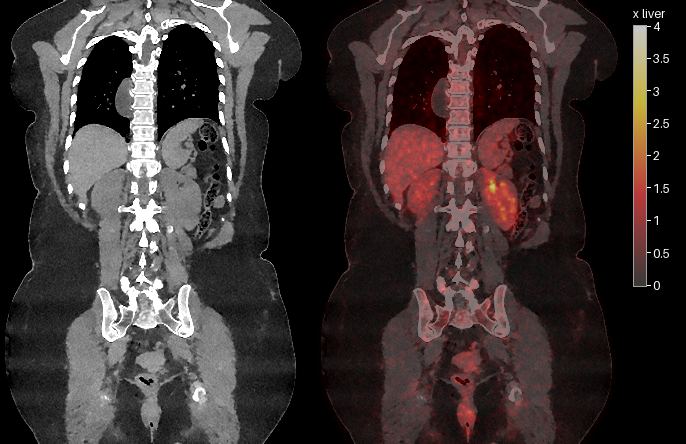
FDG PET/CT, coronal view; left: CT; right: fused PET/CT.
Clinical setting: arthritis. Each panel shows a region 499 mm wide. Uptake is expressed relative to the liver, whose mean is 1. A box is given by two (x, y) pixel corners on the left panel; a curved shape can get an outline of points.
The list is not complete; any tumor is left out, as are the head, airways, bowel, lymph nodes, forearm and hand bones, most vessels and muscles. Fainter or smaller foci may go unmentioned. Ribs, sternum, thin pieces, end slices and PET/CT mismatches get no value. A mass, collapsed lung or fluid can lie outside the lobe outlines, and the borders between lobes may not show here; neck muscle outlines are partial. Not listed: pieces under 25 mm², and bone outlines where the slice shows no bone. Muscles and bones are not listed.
The plane lies in the back part of the trunk.
Anatomy and uptake:
- Left kidney: (162, 168)-(200, 229); mean uptake 1.3 times the liver's
- Right kidney: (91, 168)-(124, 210); mean uptake 1.1 times the liver's
- Liver: (69, 124)-(127, 202); here 1.0 times the whole liver's mean
- Left lower lobe: (158, 34)-(219, 138); mean uptake 0.3 times the liver's
- Right lower lobe: (74, 53)-(131, 139); mean uptake 0.3 times the liver's
- Left upper lobe: (169, 23)-(216, 74); mean uptake 0.2 times the liver's
- Right upper lobe: (86, 34)-(129, 59); mean uptake 0.2 times the liver's
- Pancreas: (184, 168)-(196, 177); mean uptake 0.5 times the liver's
- Spleen: (162, 118)-(202, 168); mean uptake 0.7 times the liver's
- Aorta: (161, 94)-(165, 100)
Increased uptake in or close to the left kidney lies at (173, 180)-(179, 192); peak uptake 3.9 times the liver's mean.